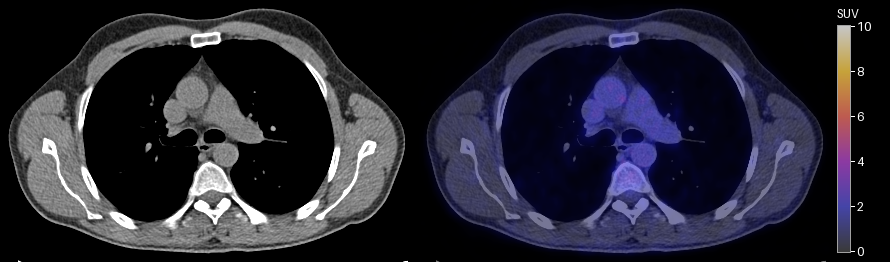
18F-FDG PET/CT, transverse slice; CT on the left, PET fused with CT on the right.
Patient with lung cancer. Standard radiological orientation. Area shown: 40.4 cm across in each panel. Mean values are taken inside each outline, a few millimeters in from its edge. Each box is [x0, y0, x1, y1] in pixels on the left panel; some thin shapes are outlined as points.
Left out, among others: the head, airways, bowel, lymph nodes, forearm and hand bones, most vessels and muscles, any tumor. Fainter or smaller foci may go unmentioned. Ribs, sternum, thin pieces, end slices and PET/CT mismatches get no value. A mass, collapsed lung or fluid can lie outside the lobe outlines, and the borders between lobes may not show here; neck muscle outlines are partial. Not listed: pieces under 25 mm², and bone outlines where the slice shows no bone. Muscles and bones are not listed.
Chest.
| Structure | Location | Uptake |
|---|---|---|
| left lower lobe | [231, 143, 325, 213] | SUVmean about 0.5 |
| right lower lobe | outline 189,148 196,148 196,167 184,199 167,216 135,219 115,205 164,181 180,167 | SUVmean about 0.5 |
| left upper lobe | [203, 40, 333, 170] | SUVmean about 0.4 |
| right upper lobe | [84, 46, 199, 204] | SUVmean about 0.4 |
| aorta | [175, 77, 207, 107] and [212, 141, 239, 167] | SUVmean about 2.1 |
| pulmonary artery | [203, 86, 253, 139] | SUVmean about 2.0 |